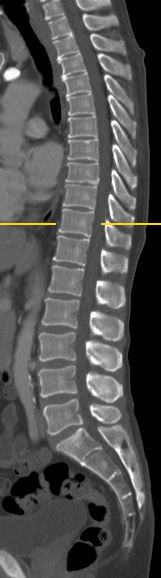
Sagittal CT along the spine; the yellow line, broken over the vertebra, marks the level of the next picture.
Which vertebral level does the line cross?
The line runs through the body of T11.
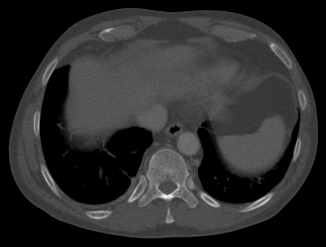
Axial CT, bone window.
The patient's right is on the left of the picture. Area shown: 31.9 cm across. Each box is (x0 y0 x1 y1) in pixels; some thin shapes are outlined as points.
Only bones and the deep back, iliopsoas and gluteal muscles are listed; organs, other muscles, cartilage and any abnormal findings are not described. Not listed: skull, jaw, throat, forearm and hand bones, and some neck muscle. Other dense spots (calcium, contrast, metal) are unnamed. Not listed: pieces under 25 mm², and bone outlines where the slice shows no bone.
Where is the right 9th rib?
At (42 164 59 195).
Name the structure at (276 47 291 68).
Left 7th rib.
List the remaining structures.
Right 11th rib: (127 177 146 202)
T11 vertebra: (139 149 198 206)
Left 8th rib: (299 90 305 109)
Left deep back muscles: (174 203 227 226)
Left 9th rib: (294 138 301 160)
Right deep back muscles: (114 203 164 226)
Part of T10: (166 209 173 223)
Right 7th rib: (42 59 56 85)
Right 10th rib: (86 210 111 218)
Right 8th rib: (34 112 39 135)
Left 10th rib: (239 193 271 211)
Left 11th rib: (200 193 219 206) and (188 179 193 188)